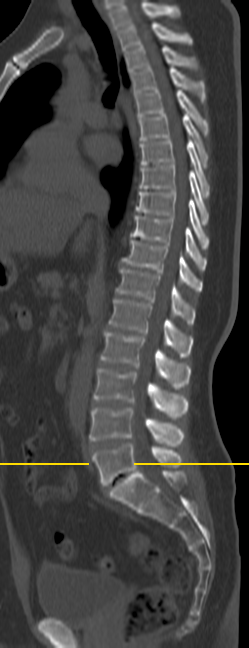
Sagittal CT along the spine; the yellow line, broken over the vertebra, marks the level of the next picture.
Level: L5.
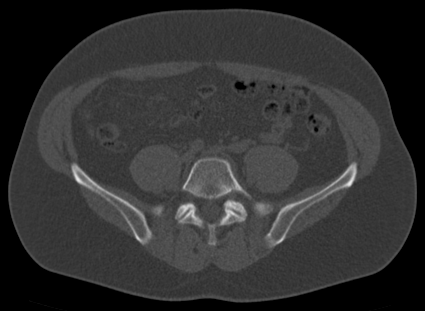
Axial CT, bone window.
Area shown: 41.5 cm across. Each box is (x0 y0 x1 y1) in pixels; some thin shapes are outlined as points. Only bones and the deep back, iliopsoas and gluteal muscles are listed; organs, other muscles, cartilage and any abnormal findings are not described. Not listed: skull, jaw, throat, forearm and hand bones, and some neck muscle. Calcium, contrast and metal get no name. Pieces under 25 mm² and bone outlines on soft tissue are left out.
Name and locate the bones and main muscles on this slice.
| Structure | Location |
|---|---|
| L5 vertebra | (183 157 248 198) and (220 210 242 224) and (180 210 201 226) and (208 225 216 244) |
| left ilium | outline 354,160 356,176 353,183 300,212 282,241 269,249 265,236 280,208 327,187 |
| right ilium | outline 71,162 75,162 100,187 141,210 148,229 152,231 152,240 147,244 140,243 118,209 98,193 77,183 72,176 |
| sacrum | (254 202 272 215) and (154 205 162 215) |
| left deep back muscles | (219 225 262 267) |
| right deep back muscles | (156 219 205 269) |
| left gluteus medius | outline 337,191 345,191 345,198 329,216 309,229 291,233 294,222 303,213 |
| right gluteus medius | outline 79,190 90,191 115,208 124,219 127,230 120,232 100,218 80,198 |
| left psoas | (243 147 293 190) |
| right psoas | (132 147 181 190) |
| right iliacus | (116 188 135 199) |